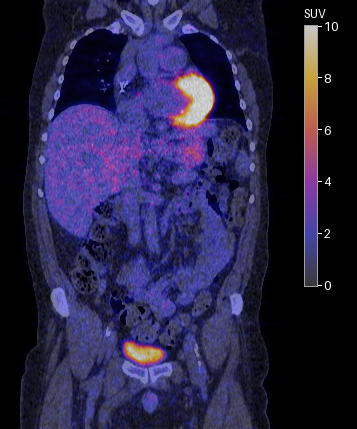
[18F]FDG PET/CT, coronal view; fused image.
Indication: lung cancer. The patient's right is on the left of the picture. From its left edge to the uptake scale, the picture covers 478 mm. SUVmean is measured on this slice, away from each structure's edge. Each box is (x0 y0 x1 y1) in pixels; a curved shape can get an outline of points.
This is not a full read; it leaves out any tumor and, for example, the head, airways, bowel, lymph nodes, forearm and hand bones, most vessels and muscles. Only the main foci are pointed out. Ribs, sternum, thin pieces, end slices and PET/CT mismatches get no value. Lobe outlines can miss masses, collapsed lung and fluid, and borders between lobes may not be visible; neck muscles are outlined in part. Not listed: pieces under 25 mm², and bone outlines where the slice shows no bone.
The plane lies in the middle of the trunk.
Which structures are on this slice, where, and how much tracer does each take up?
| Structure | Location | Uptake |
|---|---|---|
| urinary bladder | (123 341 166 366) | peak above SUV 10, the top of the scale |
| liver | (45 105 125 237) and (184 124 216 136) and (137 142 143 156) | SUVmean 2.6 |
| left lower lobe | (232 114 246 128) | - |
| right lower lobe | outline 93,99 95,101 100,99 112,101 114,110 107,110 104,106 99,106 98,104 81,102 80,104 71,104 54,115 56,107 59,105 64,105 71,101 92,101 | - |
| right middle lobe | (57 71 113 106) | SUVmean 0.7, well below the liver |
| left upper lobe | (180 34 241 117) | SUVmean 0.7, well below the liver |
| right upper lobe | (65 30 125 76) | SUVmean 0.5, well below the liver |
| pancreas | (175 167 196 183) | SUVmean 2.2, below the liver |
| spleen | (234 150 247 175) | - |
| stomach | (156 135 205 166) | SUVmean 3.3, above the liver |
| myocardium | (171 77 213 126) | above SUV 10, the top of the scale |
| left atrium | (144 84 174 117) | SUVmean 2.0, below the liver |
| right atrium | (118 97 143 121) | SUVmean 1.9, below the liver |
| left ventricle | (171 86 202 119) | SUVmean 7.1, well above the liver |
| aorta | (136 41 160 80) and (144 195 158 252) | SUVmean 1.8, below the liver |
| left external iliac or femoral artery | outline 189,332 192,333 197,343 200,359 205,365 205,377 200,376 198,358 187,338 187,333 | SUVmean 1.7, below the liver |
| right external iliac artery | (105 322 112 336) | - |
| left external iliac or femoral vein | (183 341 198 377) | SUVmean 1.1, below the liver |
| right external iliac or femoral vein | (105 332 116 359) | SUVmean 1.2, below the liver |
| inferior vena cava | (121 116 148 244) | SUVmean 2.1, below the liver |
| portal and splenic vein | (171 174 174 181) | - |
| pulmonary artery | (159 49 184 70) | SUVmean 2.0, below the liver |
| left iliopsoas | (201 303 231 366) | SUVmean 0.9 |
| right iliopsoas | (68 303 101 377) | SUVmean 1.1 |
| left pubic bone | (149 363 172 381) | SUVmean 1.9 |
| left ilium | (230 292 241 314) | SUVmean 1.8 |
| right ilium | (51 287 68 316) | SUVmean 1.8 |
| right pubic bone | (123 362 147 383) | SUVmean 1.9 |
| left clavicle | (164 9 181 29) | SUVmean 1.6 |
| right clavicle | (121 9 142 35) | SUVmean 1.8 |
| right ribs | (106 22 119 33) and (85 30 92 35) and (70 41 76 48) and (63 56 67 65) and (59 75 62 83) and (54 90 59 100) and (48 109 53 119) and (42 133 45 140) and (39 155 43 164) and (38 189 42 196) | - |
| left ribs | (183 24 197 33) and (210 36 217 42) and (226 51 231 59) and (232 64 235 74) and (234 81 239 89) and (239 99 244 108) and (247 120 250 128) and (250 142 253 151) and (250 163 253 169) and (250 195 253 201) | - |